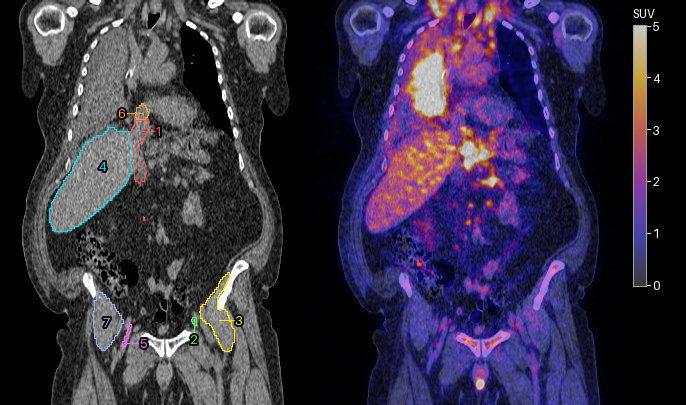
FDG PET/CT, coronal reformat; left: CT; right: fused PET/CT.
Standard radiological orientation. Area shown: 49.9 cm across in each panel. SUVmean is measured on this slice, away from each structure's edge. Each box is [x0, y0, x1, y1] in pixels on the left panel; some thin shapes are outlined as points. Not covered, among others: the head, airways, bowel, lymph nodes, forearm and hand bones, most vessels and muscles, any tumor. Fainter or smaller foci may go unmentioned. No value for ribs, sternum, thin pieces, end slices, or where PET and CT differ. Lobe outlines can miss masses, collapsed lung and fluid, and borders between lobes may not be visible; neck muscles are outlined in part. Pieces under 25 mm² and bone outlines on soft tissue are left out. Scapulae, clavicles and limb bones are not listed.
The plane lies in the middle of the trunk.
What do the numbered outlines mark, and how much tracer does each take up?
1: IVC, mean SUV 2.0 outside the focus
2: left iliac or femoral vein
3: left iliopsoas muscle, mean SUV 1.1
4: liver, mean SUV 2.7
5: right iliac or femoral vein
6: right atrium, mean SUV 2.0
7: right iliopsoas muscle, mean SUV 1.0
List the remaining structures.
Right kidney: [110, 223, 114, 228] and [108, 216, 111, 218]
Upper lobe of the left lung: [180, 26, 231, 134]; mean SUV 0.7
Pancreas: [197, 169, 213, 183]; mean SUV 1.8
Stomach with its contents: [162, 133, 208, 162]; mean SUV 1.9; in or next to it: peak above the display maximum of SUV 5
Heart muscle: [168, 96, 195, 126]; mean SUV 1.1
Left atrium: [147, 94, 175, 119]; mean SUV 1.7
Left ventricle: [169, 99, 184, 119]; mean SUV 1.2
Aorta: [141, 43, 168, 83] and [155, 221, 163, 243]; mean SUV 2.1
Left iliac or femoral artery: [192, 309, 196, 316]
Right iliac or femoral artery: [124, 315, 130, 325]
Portal or splenic vein: [190, 169, 196, 173]
Pulmonary artery: [153, 62, 174, 81]; mean SUV 2.0
Left gluteus medius: [244, 296, 246, 301]
Left gluteus minimus: [232, 277, 243, 303]; mean SUV 0.7
Left pelvic bone: outline 238,261 245,261 247,267 239,271 234,277 230,291 225,296 223,306 219,308 219,298 and [166, 330, 193, 355]; mean SUV 2.1
Right pelvic bone: [140, 332, 164, 355] and [82, 272, 94, 295]; mean SUV 2.3
Right ribs: [112, 19, 121, 25] and [100, 28, 107, 33] and [91, 41, 95, 48] and [84, 54, 88, 61] and [82, 67, 85, 74] and [77, 84, 81, 95] and [73, 105, 76, 115] and [68, 129, 71, 140] and [65, 157, 69, 170]
Left ribs: [186, 21, 195, 29] and [200, 32, 207, 38] and [213, 47, 217, 53] and [216, 62, 219, 66] and [218, 75, 221, 83] and [222, 90, 225, 100] and [228, 107, 231, 119] and [233, 127, 237, 136] and [239, 154, 243, 168]
A focus of increased uptake lies in the region below the hip bones, near the midline, at [160, 379, 167, 389]; peak above the display maximum of SUV 5. Increased uptake in the chest, right of the midline covers [90, 51, 129, 115] (peak above the display maximum of SUV 5). There is a focus of increased uptake in the lower neck or upper chest, left of the midline (peak above the display maximum of SUV 5), at [169, 4, 178, 21]. There is a focus of increased uptake in the lower neck, right of the midline (peak above the display maximum of SUV 5), at [113, 0, 127, 16]. A focus of increased uptake lies in the chest, right of the midline, at [136, 43, 144, 50]; peak above the display maximum of SUV 5. There is a focus of increased uptake at the edge of the IVC (peak above the display maximum of SUV 5), at [145, 127, 155, 134].
There is also increased uptake at [143, 141, 163, 170], [166, 174, 181, 186] and [171, 202, 174, 203] (highest among them: peak above the display maximum of SUV 5).